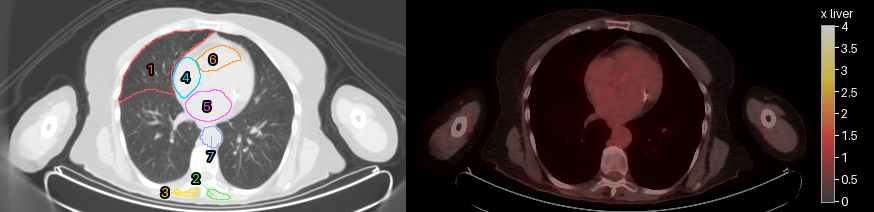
[18F]FDG PET/CT, transverse slice (lung window); CT on the left, PET fused with CT on the right.
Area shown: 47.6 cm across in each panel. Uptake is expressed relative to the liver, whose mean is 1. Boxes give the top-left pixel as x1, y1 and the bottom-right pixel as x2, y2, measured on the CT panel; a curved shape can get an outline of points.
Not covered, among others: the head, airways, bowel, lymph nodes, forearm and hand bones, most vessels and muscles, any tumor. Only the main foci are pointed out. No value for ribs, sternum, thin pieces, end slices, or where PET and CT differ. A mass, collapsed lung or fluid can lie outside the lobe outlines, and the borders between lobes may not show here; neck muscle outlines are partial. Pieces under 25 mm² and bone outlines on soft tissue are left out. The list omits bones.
Thoracic level.
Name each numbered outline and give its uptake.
1: right middle lobe, mean uptake 0.2 times the liver's
2: left deep back muscles
3: right deep back muscles
4: right atrium, mean uptake 0.7 times the liver's
5: left atrium, mean uptake 0.7 times the liver's
6: right ventricle, mean uptake 0.6 times the liver's
7: aorta, mean uptake 0.7 times the liver's
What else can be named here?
Left lower lobe: x1=217 y1=107 x2=294 y2=188; mean uptake 0.2 times the liver's
Right lower lobe: x1=120 y1=90 x2=201 y2=183; mean uptake 0.2 times the liver's
Left upper lobe: outline 218,31 241,35 258,45 288,84 294,109 269,106 241,112 255,87 253,61 241,44 219,36; mean uptake 0.2 times the liver's
Myocardium: outline 241,60 253,72 253,86 249,96 243,102 235,104 244,88 245,75 240,71 225,76 217,71
Left ventricle: x1=210 y1=72 x2=245 y2=101